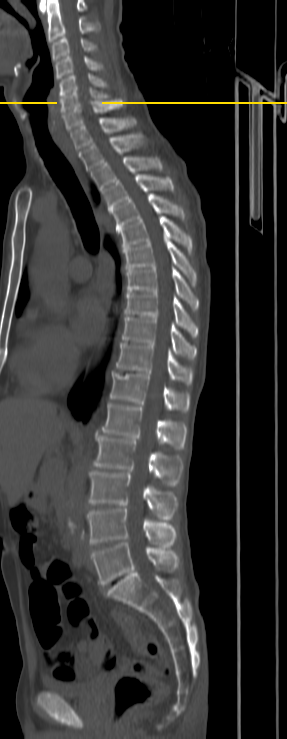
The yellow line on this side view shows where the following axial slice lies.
The line crosses the C6 vertebral body.
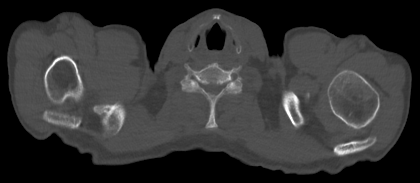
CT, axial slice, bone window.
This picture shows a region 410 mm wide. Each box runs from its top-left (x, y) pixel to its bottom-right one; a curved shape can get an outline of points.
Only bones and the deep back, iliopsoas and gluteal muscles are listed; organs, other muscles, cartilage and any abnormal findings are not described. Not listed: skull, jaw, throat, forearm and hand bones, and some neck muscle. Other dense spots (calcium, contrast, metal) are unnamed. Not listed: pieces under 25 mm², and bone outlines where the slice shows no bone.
C6 vertebra: (185, 64) to (239, 83) and (223, 88) to (240, 93) and (183, 87) to (200, 92). Part of C7 at outline (185, 78) (194, 81) (209, 95) (217, 96) (222, 92) (214, 104) (215, 127) (206, 127) (210, 116) (209, 100) (198, 88) (183, 86) (181, 81) and (225, 81) to (241, 89). Left clavicle at (282, 91) to (305, 128). Right clavicle: (93, 103) to (126, 133). Left humerus: (328, 70) to (379, 128). Right humerus: (44, 54) to (84, 106). Left scapula: (334, 136) to (374, 155). The right scapula is at (43, 106) to (80, 128). The left deep back muscles (part) are at (220, 101) to (242, 129). The right deep back muscles (part) are at (176, 99) to (202, 126).